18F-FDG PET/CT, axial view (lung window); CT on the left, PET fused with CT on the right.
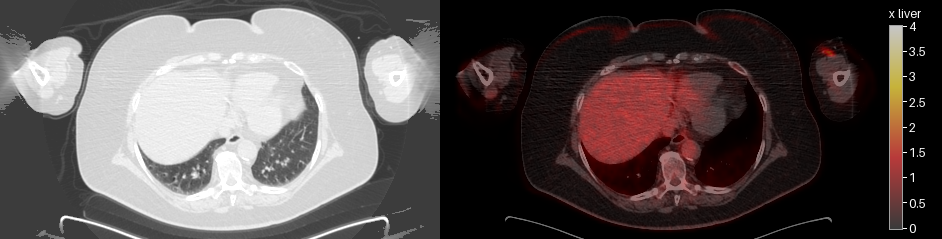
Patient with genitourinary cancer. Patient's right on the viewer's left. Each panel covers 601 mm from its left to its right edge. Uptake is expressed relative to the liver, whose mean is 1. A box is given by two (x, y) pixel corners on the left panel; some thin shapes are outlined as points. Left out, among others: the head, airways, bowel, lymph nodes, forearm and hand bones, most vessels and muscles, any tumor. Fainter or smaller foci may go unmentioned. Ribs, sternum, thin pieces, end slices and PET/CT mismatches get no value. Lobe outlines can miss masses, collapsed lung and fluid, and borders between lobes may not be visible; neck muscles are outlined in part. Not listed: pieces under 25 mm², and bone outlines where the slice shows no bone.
Lower chest and upper abdomen.
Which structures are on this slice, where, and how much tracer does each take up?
The liver is at (136, 72)-(222, 162), mean uptake on this slice 1.1 times the whole liver's mean. Lower lobe of the left lung (251, 113)-(317, 187): about 0.2 x liver. The lower lobe of the right lung is at (139, 138)-(225, 195), about 0.4 x liver. Upper lobe of the left lung: (300, 84)-(317, 114). Heart muscle (247, 98)-(282, 134): about 0.3 x liver. Right atrium at (229, 109)-(236, 117). Right ventricle (231, 73)-(276, 110): about 0.6 x liver. The aorta is at (237, 142)-(255, 160), about 0.9 x liver. IVC (217, 118)-(233, 136): about 1.0 x liver. The left paraspinal muscles are at (237, 192)-(271, 204), about 0.3 x liver. Right paraspinal muscles (194, 194)-(229, 209): about 0.3 x liver. Left humerus (389, 70)-(405, 85): about 0.3 x liver. Right humerus, (29, 61)-(49, 85), about 0.3 x liver. Sternum at (229, 57)-(234, 62). Vertebrae (parts of two levels) (211, 157)-(252, 198) and (231, 195)-(234, 203): about 0.6 x liver. The right ribs are at (158, 65)-(170, 74) and (132, 93)-(139, 109) and (135, 143)-(150, 178) and (186, 188)-(212, 200). Left ribs: (285, 62)-(301, 74) and (315, 93)-(322, 110) and (310, 139)-(320, 168) and (251, 185)-(257, 190) and (259, 187)-(286, 192).